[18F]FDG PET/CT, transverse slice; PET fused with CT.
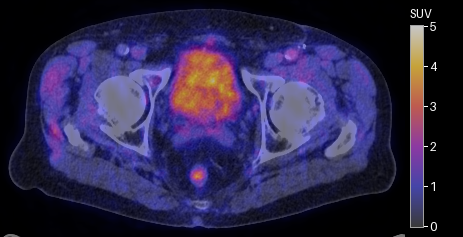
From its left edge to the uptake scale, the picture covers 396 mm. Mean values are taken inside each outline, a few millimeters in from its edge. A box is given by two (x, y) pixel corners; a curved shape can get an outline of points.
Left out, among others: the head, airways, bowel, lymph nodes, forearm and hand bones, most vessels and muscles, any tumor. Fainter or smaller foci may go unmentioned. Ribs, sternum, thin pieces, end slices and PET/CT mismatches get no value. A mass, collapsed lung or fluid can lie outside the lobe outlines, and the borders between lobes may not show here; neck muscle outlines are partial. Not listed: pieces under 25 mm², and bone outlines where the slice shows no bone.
Pelvic level.
The urinary bladder is at (170, 50)-(240, 123), peak SUV 4.6 in this picture. Left external iliac or femoral artery: (285, 49)-(297, 60). Right external iliac or femoral artery: (117, 44)-(129, 54). Left external iliac or femoral vein at (264, 52)-(283, 66). Right external iliac or femoral vein: (131, 46)-(146, 60). Left gluteus maximus outline (353, 156) (361, 156) (363, 163) (360, 168) (337, 179) (313, 183) (243, 211) (231, 208) (234, 196) (267, 176) (311, 161) (347, 160): SUVmean 0.5. The right gluteus maximus is at (54, 152)-(175, 209), SUVmean 0.7. Right gluteus medius (45, 107)-(67, 142): SUVmean 1.6. Left iliopsoas, (284, 56)-(323, 80), SUVmean 1.2. Right iliopsoas, (87, 50)-(123, 71), SUVmean 0.7. Left hip bone around the acetabulum outline (241, 69) (254, 75) (283, 78) (283, 88) (267, 95) (266, 108) (279, 126) (307, 136) (297, 148) (256, 166) (253, 161) (262, 145) (261, 107) (254, 93) (245, 85): SUVmean 0.6. Right hip bone around the acetabulum (104, 67)-(170, 155): SUVmean 0.7. Coccyx or lowest sacrum at (193, 201)-(209, 208). Left femur, (270, 81)-(327, 136) and (326, 119)-(356, 157), SUVmean 0.4. Right femur (94, 76)-(145, 127) and (64, 121)-(89, 151): SUVmean 0.4.
Increased uptake in or close to the urinary bladder lies at (208, 76)-(215, 83); peak SUV 4.6 in this picture.